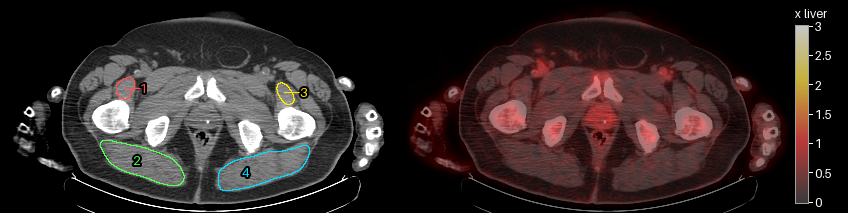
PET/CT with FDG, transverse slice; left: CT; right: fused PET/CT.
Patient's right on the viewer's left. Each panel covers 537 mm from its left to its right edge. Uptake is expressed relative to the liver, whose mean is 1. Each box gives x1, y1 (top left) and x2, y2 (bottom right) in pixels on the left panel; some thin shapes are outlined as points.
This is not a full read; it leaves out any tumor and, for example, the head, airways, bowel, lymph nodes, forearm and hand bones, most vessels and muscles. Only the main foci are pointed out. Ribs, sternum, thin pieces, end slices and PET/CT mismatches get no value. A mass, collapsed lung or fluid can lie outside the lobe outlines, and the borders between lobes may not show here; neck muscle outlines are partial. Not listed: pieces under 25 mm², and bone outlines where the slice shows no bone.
Pelvis.
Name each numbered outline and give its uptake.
1: right iliopsoas muscle, about 0.4 x liver
2: right gluteus maximus, about 0.3 x liver
3: left iliopsoas muscle, about 0.2 x liver
4: left gluteus maximus, about 0.2 x liver
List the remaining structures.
Left ischium: x1=239 y1=120 x2=261 y2=152; about 0.8 x liver
Left pubis: x1=207 y1=78 x2=225 y2=102; about 0.5 x liver
Right ischium: x1=146 y1=116 x2=168 y2=145; about 0.8 x liver
Right pubis: x1=185 y1=77 x2=203 y2=99; about 0.6 x liver
Left femur: x1=277 y1=107 x2=315 y2=140; about 0.7 x liver
Right femur: x1=92 y1=100 x2=129 y2=133; about 0.7 x liver